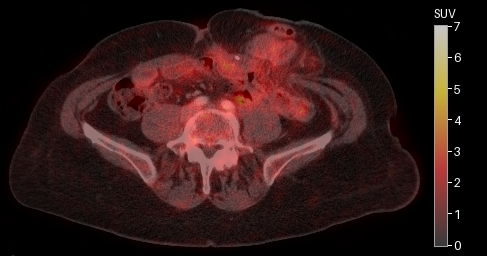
18F-FDG PET/CT, axial view; fused image.
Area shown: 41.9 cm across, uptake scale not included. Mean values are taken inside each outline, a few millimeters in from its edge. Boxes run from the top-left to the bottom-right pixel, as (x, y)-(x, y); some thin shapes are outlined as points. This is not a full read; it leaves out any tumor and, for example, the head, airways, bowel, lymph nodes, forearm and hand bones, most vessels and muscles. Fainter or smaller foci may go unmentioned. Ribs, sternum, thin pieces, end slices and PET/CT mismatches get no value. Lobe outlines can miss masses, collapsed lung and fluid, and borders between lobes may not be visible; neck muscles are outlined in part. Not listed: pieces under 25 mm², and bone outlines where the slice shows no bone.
Lower abdomen, at the iliac crests.
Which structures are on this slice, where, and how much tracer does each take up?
Left iliac artery: (222, 100)-(235, 111). The right iliac artery is at (193, 97)-(207, 105). The left iliac vein is at (207, 103)-(218, 108). Right iliac vein: (180, 104)-(196, 120). The left deep back muscles are at (214, 171)-(259, 210), SUVmean about 0.7. Right deep back muscles (159, 163)-(199, 207): SUVmean about 0.8. Left gluteus medius at (282, 158)-(315, 176). Right gluteus medius, outline (94, 144) (126, 158) (133, 168) (133, 173) (128, 173) (97, 156) (91, 148), SUVmean about 0.7. Left psoas (240, 103)-(278, 142): SUVmean about 1.1. Right psoas (142, 104)-(181, 139): SUVmean about 1.2. The right iliacus is at (119, 138)-(136, 147). Left ilium outline (328, 131) (332, 131) (332, 137) (324, 147) (288, 160) (268, 187) (264, 180) (264, 163) (268, 157) (309, 143): SUVmean about 1.2. The right ilium is at outline (82, 121) (110, 140) (147, 155) (156, 171) (152, 184) (145, 182) (126, 157) (85, 136), SUVmean about 1.1. Vertebrae (parts of two levels) outline (210, 109) (232, 115) (236, 121) (236, 139) (252, 151) (239, 154) (230, 165) (217, 160) (210, 169) (207, 178) (209, 191) (205, 193) (199, 161) (188, 159) (187, 151) (176, 153) (168, 143) (184, 134) (194, 115) and (216, 163)-(221, 168): SUVmean about 1.9.